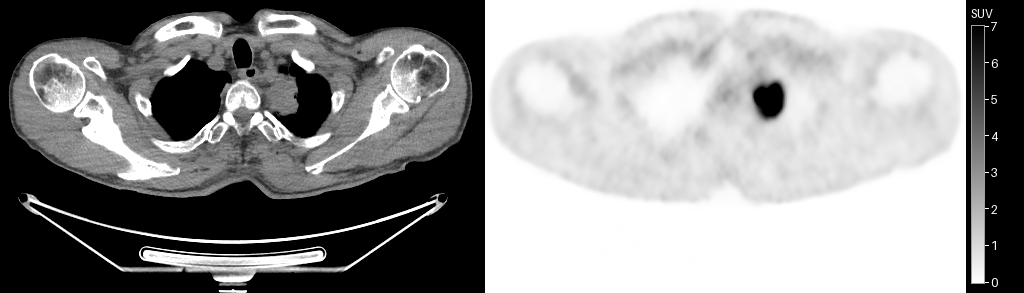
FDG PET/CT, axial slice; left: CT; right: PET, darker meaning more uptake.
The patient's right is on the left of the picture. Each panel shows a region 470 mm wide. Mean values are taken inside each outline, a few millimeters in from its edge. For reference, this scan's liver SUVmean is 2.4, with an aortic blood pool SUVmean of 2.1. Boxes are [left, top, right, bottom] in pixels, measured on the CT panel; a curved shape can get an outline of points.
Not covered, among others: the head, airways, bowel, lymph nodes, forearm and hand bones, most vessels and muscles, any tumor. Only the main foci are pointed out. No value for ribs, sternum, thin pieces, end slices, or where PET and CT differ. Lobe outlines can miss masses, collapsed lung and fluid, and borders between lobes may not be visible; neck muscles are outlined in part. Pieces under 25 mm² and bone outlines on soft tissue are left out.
Lower neck and top of the chest.
Outlined structures:
- Left upper lobe: [280, 64, 330, 137]; SUVmean 0.5, well below the liver
- Right upper lobe: [151, 61, 230, 140]; SUVmean 0.2, well below the liver
- Left thyroid lobe: [239, 35, 263, 48]
- Right thyroid lobe: [222, 34, 238, 54]
- Left deep back muscles: [248, 133, 277, 163]; SUVmean 0.8
- Right deep back muscles: [209, 133, 239, 163]; SUVmean 0.9
- Left clavicle: [259, 15, 316, 34]; SUVmean 0.6
- Right clavicle: [155, 16, 220, 40]; SUVmean 0.5
- Left humerus: [391, 45, 448, 102]; SUVmean 0.3
- Right humerus: [30, 54, 85, 112]; SUVmean 0.3
- Left scapula: outline 389,83 407,103 407,109 394,113 386,127 358,141 319,172 308,170 307,167 333,155 362,133 374,97 and [377, 48, 393, 62]; SUVmean 0.9
- Right scapula: outline 85,92 107,96 113,121 120,129 123,142 131,150 178,171 144,178 119,175 128,164 104,146 89,140 82,133 87,119 74,115 74,109 and [84, 58, 105, 79]; SUVmean 0.8
- Vertebrae (parts of two levels): [225, 81, 259, 109] and [224, 113, 233, 123] and [251, 113, 261, 123] and [259, 122, 278, 140] and [208, 123, 226, 142]; SUVmean 1.9
- Right ribs: [165, 57, 188, 76] and [136, 96, 152, 116] and outline 218,116 207,138 190,150 166,150 155,142 186,140
- Left ribs: [292, 53, 312, 72] and [331, 92, 343, 112] and outline 264,110 297,137 328,136 309,147 294,144 280,136 275,125 263,114
Focal uptake in the chest, left of the midline, next to the left upper lobe and a left rib, at [267, 80, 299, 120]: peak above SUV 7, the top of the scale.